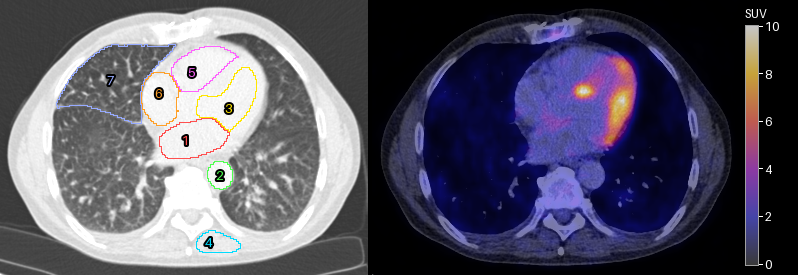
[18F]FDG PET/CT, transverse slice (lung window); CT on the left, PET fused with CT on the right.
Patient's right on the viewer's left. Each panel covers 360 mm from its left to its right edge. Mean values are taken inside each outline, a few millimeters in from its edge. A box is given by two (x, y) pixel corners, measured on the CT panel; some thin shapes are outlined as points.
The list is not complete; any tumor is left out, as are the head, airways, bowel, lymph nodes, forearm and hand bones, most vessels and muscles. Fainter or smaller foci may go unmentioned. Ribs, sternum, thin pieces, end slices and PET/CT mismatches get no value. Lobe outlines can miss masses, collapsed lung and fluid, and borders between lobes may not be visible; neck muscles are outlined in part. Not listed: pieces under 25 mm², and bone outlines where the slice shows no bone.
Thoracic level.
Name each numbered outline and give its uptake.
1: left atrium, SUVmean 1.8
2: aorta, SUVmean 1.7
3: left ventricle, SUVmean 3.8
4: left deep back muscles, SUVmean 0.9
5: right ventricle, SUVmean 1.9
6: right atrium, SUVmean 1.8
7: right middle lobe, SUVmean 0.9
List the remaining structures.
Left lower lobe: (219, 129)-(320, 232); SUVmean 0.9
Right lower lobe: (51, 106)-(173, 235); SUVmean 1.0
Left upper lobe: outline (231, 33) (247, 33) (263, 39) (289, 62) (309, 96) (317, 129) (287, 129) (251, 141) (264, 114) (267, 84) (275, 79) (275, 75) (267, 71) (265, 65) (268, 62) (256, 49) (247, 51) (217, 38); SUVmean 0.6
Myocardium: outline (239, 56) (249, 56) (263, 67) (266, 95) (260, 114) (250, 128) (238, 137) (230, 137) (231, 130) (247, 115) (256, 98) (257, 79) (253, 70) (241, 66) (220, 94) (201, 94) (201, 90); SUVmean 5.8
Right deep back muscles: (147, 230)-(184, 252); SUVmean 1.0
Sternum: (161, 20)-(201, 43)
Vertebrae (parts of three levels): (186, 168)-(199, 173) and (168, 177)-(214, 208) and (172, 215)-(182, 222) and (202, 215)-(211, 222) and (171, 221)-(211, 239) and (186, 247)-(191, 254)
Right ribs: (54, 59)-(83, 95) and (44, 122)-(50, 154) and (48, 170)-(58, 198) and (145, 203)-(170, 236) and (67, 216)-(106, 248)
Left ribs: (278, 47)-(306, 80) and (316, 110)-(324, 137) and (316, 159)-(326, 189) and (212, 205)-(238, 234) and (284, 207)-(312, 240)